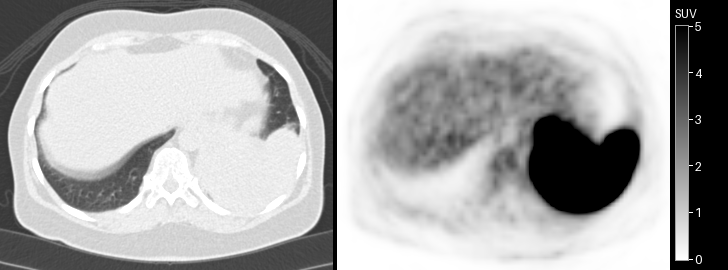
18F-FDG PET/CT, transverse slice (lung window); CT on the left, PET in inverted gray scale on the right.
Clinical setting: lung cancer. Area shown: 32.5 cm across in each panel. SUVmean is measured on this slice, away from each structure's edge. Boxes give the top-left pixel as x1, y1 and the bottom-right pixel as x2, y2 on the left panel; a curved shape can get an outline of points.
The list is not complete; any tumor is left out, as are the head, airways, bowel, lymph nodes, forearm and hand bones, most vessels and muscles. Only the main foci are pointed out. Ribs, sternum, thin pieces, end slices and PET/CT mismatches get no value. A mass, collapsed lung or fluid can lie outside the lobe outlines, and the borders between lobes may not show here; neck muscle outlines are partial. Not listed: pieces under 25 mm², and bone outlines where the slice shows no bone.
Level of the lung bases and upper abdomen.
Liver, x1=42 y1=45 x2=252 y2=168, SUVmean 2.4. Left lower lobe, x1=250 y1=75 x2=299 y2=147, SUVmean 0.4, well below the liver. Right lower lobe, outline 42,102 45,117 35,130 41,151 52,166 72,175 88,175 105,169 139,142 172,129 174,134 154,150 138,192 128,203 106,211 82,211 59,197 39,166 33,130, SUVmean 0.6, well below the liver. Left upper lobe at x1=256 y1=59 x2=279 y2=77. Aorta, x1=178 y1=129 x2=202 y2=151, SUVmean 2.6, similar to the liver. Inferior vena cava at x1=149 y1=119 x2=168 y2=132. The left deep back muscles are at x1=175 y1=202 x2=229 y2=229, SUVmean 1.1. Right deep back muscles x1=113 y1=202 x2=166 y2=229: SUVmean 0.9. Vertebra, x1=146 y1=149 x2=197 y2=206, SUVmean 2.7. Right ribs at x1=39 y1=73 x2=52 y2=91 and x1=29 y1=118 x2=34 y2=135 and x1=33 y1=159 x2=43 y2=183 and x1=121 y1=176 x2=150 y2=211 and x1=64 y1=206 x2=95 y2=220. Left ribs at x1=275 y1=66 x2=289 y2=81 and x1=296 y1=107 x2=305 y2=128 and x1=296 y1=153 x2=305 y2=178 and x1=190 y1=179 x2=228 y2=214 and x1=261 y1=196 x2=283 y2=212.
An area of increased uptake lies in the chest, left of the midline, next to the left lower lobe, covering x1=191 y1=124 x2=302 y2=213; peak above SUV 5, the top of the scale.